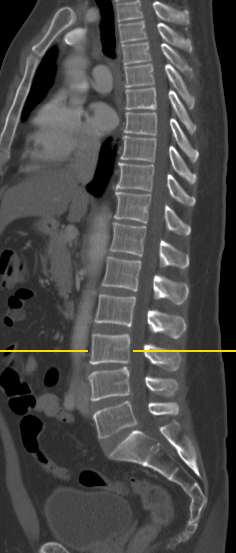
Sagittal CT along the spine; the yellow line, broken over the vertebra, marks the level of the next picture.
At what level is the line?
The slice is at L3.
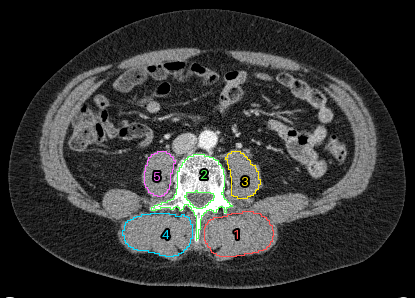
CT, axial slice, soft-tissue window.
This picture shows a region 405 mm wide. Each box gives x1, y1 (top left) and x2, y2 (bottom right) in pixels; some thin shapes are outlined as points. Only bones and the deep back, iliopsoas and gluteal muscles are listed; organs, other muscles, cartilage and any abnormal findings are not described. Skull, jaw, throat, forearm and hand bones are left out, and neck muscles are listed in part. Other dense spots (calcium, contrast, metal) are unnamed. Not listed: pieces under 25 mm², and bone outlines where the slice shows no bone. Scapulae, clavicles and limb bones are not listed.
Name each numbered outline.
1: left paraspinal muscles
2: L3
3: left psoas muscle
4: right paraspinal muscles
5: right psoas muscle